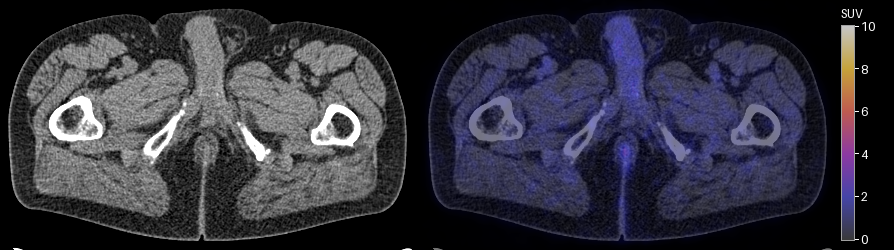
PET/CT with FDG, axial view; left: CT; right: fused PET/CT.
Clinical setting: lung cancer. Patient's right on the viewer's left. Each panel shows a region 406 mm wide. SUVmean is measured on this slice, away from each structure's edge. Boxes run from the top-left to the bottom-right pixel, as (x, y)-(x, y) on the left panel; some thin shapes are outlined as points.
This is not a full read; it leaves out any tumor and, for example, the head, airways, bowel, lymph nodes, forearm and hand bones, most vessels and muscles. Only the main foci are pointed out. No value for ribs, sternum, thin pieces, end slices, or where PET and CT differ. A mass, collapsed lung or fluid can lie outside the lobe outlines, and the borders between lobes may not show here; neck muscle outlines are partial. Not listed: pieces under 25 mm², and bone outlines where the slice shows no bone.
Pelvic level.
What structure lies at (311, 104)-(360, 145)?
Left femur, SUVmean 0.6.
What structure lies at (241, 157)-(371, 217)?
Left gluteus maximus, SUVmean 0.6.
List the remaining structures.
Right femur: (48, 96)-(101, 141); SUVmean 0.6
Left inferior pubic (ischiopubic) ramus and ischium: outline (237, 122) (244, 125) (264, 149) (268, 150) (262, 160) (257, 160) (251, 148) (246, 144)
Right inferior pubic (ischiopubic) ramus and ischium: outline (180, 110) (184, 112) (177, 119) (170, 140) (154, 158) (149, 158) (143, 150) (146, 142); SUVmean 0.8
Right gluteus maximus: (38, 148)-(167, 213); SUVmean 0.7